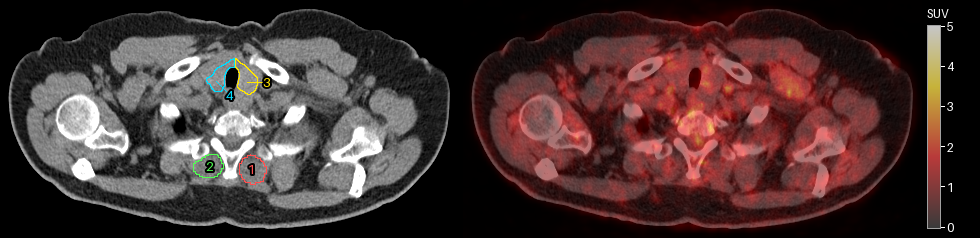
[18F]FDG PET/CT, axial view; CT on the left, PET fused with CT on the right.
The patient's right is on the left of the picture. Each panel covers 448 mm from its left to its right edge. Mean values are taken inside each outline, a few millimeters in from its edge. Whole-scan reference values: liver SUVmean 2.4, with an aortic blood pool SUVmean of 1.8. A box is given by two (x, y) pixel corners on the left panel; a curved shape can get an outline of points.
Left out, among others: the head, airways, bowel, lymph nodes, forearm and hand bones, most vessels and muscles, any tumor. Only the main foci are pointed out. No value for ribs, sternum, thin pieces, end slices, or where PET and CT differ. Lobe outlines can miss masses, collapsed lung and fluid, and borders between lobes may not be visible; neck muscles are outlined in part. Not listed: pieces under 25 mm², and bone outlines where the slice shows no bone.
Lower neck and top of the chest.
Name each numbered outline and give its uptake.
1: left deep back muscles, SUVmean 1.2
2: right deep back muscles, SUVmean 1.2
3: left thyroid lobe, SUVmean 1.7, below the liver
4: right thyroid lobe, SUVmean 1.2, below the liver
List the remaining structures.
Left clavicle: (250, 55)-(288, 83); SUVmean 0.9
Right clavicle: (166, 56)-(201, 80); SUVmean 0.9
Right humerus: (56, 95)-(99, 141); SUVmean 0.7
Left scapula: (332, 126)-(381, 196); SUVmean 1.0
Right scapula: (81, 123)-(127, 153) and (73, 158)-(94, 179); SUVmean 1.0
Vertebrae (parts of two levels): (215, 111)-(250, 136) and outline (250, 140) (254, 141) (254, 145) (241, 155) (235, 166) (235, 176) (225, 177) (224, 160) (211, 145) (211, 141) (221, 143) (227, 151) (232, 152) and (193, 143)-(207, 157) and (258, 148)-(270, 159); SUVmean 1.8
Right ribs: (161, 105)-(178, 117) and (171, 138)-(201, 152)
Left ribs: (284, 106)-(304, 124) and (252, 118)-(260, 125) and (269, 143)-(301, 154)